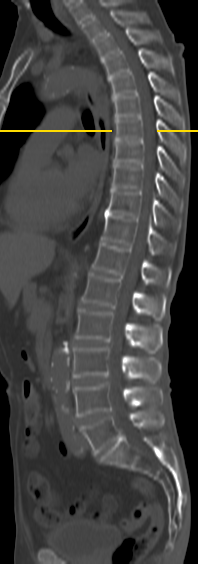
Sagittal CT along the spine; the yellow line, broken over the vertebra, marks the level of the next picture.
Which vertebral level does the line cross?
The slice is at T7.
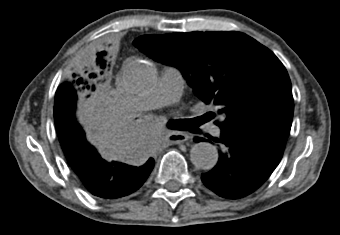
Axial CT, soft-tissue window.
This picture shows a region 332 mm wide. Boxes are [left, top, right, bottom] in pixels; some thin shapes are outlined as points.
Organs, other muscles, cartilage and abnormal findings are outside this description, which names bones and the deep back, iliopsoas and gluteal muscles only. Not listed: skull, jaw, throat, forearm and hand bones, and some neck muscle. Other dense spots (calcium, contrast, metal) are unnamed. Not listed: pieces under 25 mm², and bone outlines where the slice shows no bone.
T7 vertebra at [157, 152, 189, 183] and [153, 189, 193, 206]. Left 4th rib at [274, 52, 289, 68]. The left 5th rib is at [293, 85, 300, 101]. Left 6th rib: [291, 119, 298, 135]. Left 7th rib: [268, 158, 286, 188]. The right 3rd rib is at [93, 24, 116, 38]. The right 4th rib is at [50, 72, 59, 97]. The right 5th rib is at [47, 121, 55, 141]. The right 6th rib is at [56, 156, 69, 178]. Right 7th rib: [76, 190, 99, 208]. Sternum: [159, 20, 187, 31]. Left scapula: [279, 137, 312, 185]. Right scapula at outline 29,136 40,145 54,173 64,181 64,184 56,181 50,175 43,156 38,151 28,147 26,140. Left deep back muscles at [179, 199, 213, 217]. Right deep back muscles at [136, 199, 169, 218].